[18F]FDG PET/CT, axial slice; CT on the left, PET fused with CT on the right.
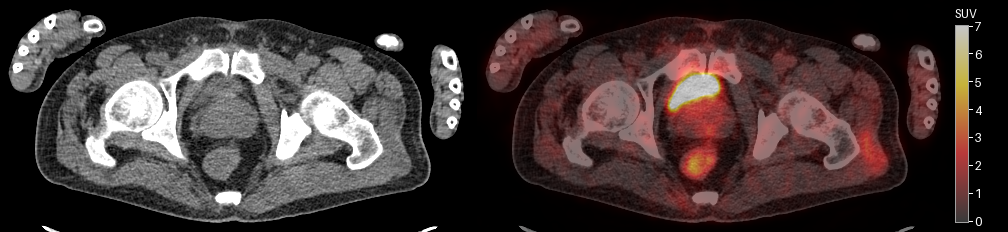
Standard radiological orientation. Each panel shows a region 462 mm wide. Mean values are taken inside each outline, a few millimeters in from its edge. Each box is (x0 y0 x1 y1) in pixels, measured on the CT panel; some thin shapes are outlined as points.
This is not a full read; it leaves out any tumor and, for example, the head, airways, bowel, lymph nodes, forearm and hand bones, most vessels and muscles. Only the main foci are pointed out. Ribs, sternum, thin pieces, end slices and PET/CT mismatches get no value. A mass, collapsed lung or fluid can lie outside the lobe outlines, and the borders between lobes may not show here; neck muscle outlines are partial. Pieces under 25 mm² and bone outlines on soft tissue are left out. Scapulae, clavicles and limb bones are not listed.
Pelvis.
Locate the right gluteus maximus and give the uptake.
Outline 68,150 96,169 114,169 135,161 169,167 195,187 200,200 197,205 185,205 137,183 96,182 68,165 65,159; SUVmean 0.5.
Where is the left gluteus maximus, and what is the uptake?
At (247 157 403 209); SUVmean 0.7.
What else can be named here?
Right hip bone: outline 205,49 219,49 227,54 227,68 224,73 214,71 201,79 182,73 176,80 175,136 182,157 177,157 161,144 143,139 142,131 170,107 160,80 187,68; SUVmean 1.2
Right iliac or femoral artery: (147 52 157 62)
Right iliac or femoral vein: (156 52 167 63)
Right gluteus medius: (64 113 87 145); SUVmean 0.7
Left iliac or femoral vein: (296 55 306 68)
Left iliac or femoral artery: (308 57 318 66)
Right iliopsoas: (111 53 146 74); SUVmean 0.4
Left iliopsoas: (315 64 354 102); SUVmean 0.6
Coccyx or lowest sacrum: (216 192 241 204)
Left hip bone: (277 109 310 159) and (231 49 264 82); SUVmean 1.1
There is also increased uptake at (191 73 243 111) (peak above SUV 7, the top of the scale).